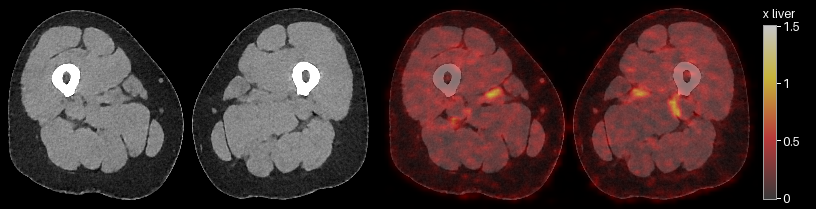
[18F]FDG PET/CT, transverse slice; left: CT; right: fused PET/CT.
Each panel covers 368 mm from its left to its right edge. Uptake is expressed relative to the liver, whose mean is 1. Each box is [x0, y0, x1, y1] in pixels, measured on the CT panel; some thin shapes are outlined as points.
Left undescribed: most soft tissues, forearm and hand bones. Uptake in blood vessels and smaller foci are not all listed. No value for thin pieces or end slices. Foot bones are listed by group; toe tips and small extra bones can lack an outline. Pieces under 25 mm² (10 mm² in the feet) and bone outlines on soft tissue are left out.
Thigh level.
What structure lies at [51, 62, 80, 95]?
Right femur, about 0.1 x liver.
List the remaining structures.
Left femur: [292, 59, 319, 94]; about 0.2 x liver